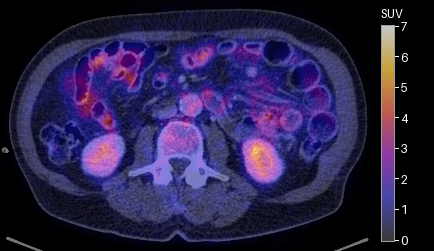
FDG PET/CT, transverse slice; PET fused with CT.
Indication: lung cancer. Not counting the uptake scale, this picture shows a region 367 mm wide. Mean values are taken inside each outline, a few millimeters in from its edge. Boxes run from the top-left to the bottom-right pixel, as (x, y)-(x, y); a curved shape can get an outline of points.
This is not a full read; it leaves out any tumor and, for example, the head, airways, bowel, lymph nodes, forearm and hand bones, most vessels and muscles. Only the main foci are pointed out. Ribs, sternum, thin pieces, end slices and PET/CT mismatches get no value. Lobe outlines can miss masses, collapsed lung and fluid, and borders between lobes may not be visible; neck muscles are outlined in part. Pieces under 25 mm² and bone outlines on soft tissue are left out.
Abdomen.
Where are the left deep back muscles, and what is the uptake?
At (185, 181)-(244, 223); SUVmean 0.7.
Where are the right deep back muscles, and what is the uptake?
At (110, 179)-(173, 220); SUVmean 0.8.
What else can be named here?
Vertebrae (parts of two levels): outline (174, 121) (186, 122) (198, 130) (201, 160) (214, 172) (226, 176) (227, 180) (208, 175) (203, 184) (194, 188) (196, 179) (192, 172) (180, 177) (191, 163) (191, 159) (183, 155) (167, 159) (172, 169) (164, 175) (163, 183) (154, 183) (153, 173) (149, 171) (128, 174) (157, 160) (160, 133) and (165, 173)-(170, 183) and (187, 173)-(195, 186); SUVmean 2.1
Right psoas: (134, 127)-(153, 163); SUVmean 1.0
Inferior vena cava: (157, 105)-(176, 118)
Left kidney: (242, 138)-(283, 181); SUVmean 3.6
Right kidney: (82, 133)-(124, 175); SUVmean 2.9
Left psoas: (204, 127)-(227, 168); SUVmean 0.7
Aorta: (179, 93)-(201, 115); SUVmean 2.5
On PET there is increased uptake at (251, 144)-(263, 166), in or next to the left kidney (peak SUV 5.4 in this picture).